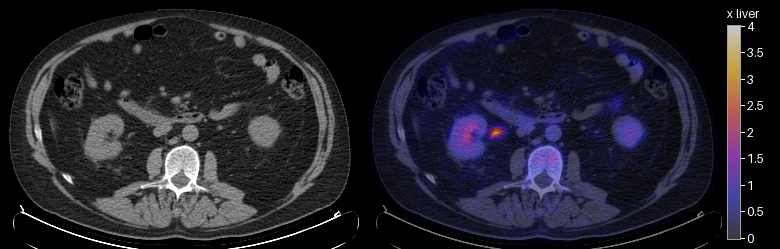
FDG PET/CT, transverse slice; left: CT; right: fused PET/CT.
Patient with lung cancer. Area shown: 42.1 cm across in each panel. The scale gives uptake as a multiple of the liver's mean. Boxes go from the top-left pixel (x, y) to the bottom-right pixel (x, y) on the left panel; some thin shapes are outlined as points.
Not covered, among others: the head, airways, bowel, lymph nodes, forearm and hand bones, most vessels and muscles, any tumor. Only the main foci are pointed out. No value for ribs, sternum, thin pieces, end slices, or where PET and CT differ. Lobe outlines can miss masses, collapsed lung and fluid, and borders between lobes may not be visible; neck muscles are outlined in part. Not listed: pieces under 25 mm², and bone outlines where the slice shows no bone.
Abdominal level.
Structures:
- Left kidney: (248, 115) to (280, 146); about 0.9 x liver
- Right kidney: (84, 115) to (123, 159); about 1.1 x liver
- Aorta: (181, 125) to (198, 141); about 0.7 x liver
- IVC: (153, 124) to (171, 136)
- Left paraspinal muscles: (181, 194) to (249, 226); about 0.3 x liver
- Right paraspinal muscles: (103, 192) to (172, 224); about 0.3 x liver
- Left psoas muscle: (203, 153) to (215, 181); about 0.2 x liver
- Right psoas muscle: (148, 150) to (160, 175); about 0.4 x liver
- Vertebra: (141, 146) to (204, 197); about 1.0 x liver
- Right rib: (63, 175) to (71, 183)
There is increased uptake at (128, 128) to (139, 136) (up to 3.5 x liver).